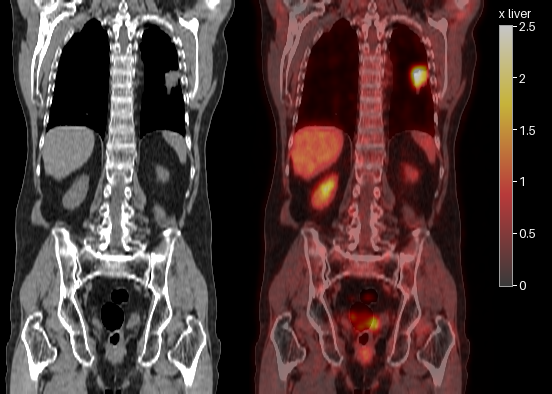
[18F]FDG PET/CT, coronal view; left: CT; right: fused PET/CT.
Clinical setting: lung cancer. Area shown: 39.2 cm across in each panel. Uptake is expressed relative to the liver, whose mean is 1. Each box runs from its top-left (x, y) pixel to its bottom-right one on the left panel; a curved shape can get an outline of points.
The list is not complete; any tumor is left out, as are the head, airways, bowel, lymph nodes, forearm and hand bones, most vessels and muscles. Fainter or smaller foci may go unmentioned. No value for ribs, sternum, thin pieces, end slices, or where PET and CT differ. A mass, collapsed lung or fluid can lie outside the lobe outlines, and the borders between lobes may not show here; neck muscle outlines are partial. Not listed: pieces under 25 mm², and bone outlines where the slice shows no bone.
The plane lies in the back part of the trunk.
Anatomy and uptake:
- Left kidney: (155, 166) to (168, 180)
- Right kidney: (62, 175) to (88, 209); mean uptake 1.4 times the liver's
- Liver: (43, 128) to (94, 180); mean uptake on this slice 1.1 times the whole liver's mean
- Left lower lobe: (140, 44) to (184, 133); mean uptake 0.2 times the liver's
- Right lower lobe: (47, 56) to (108, 137); mean uptake 0.2 times the liver's
- Left upper lobe: (142, 25) to (175, 49)
- Right upper lobe: (59, 19) to (108, 71); mean uptake 0.2 times the liver's
- Spleen: (163, 131) to (186, 165); mean uptake 0.8 times the liver's
- Aorta: (138, 63) to (144, 77)
- Left deep back muscles: (128, 0) to (143, 18); mean uptake 0.4 times the liver's
- Right deep back muscles: (100, 0) to (117, 15); mean uptake 0.5 times the liver's
- Left gluteus medius: (173, 241) to (206, 315); mean uptake 0.4 times the liver's
- Right gluteus medius: (21, 235) to (53, 315); mean uptake 0.3 times the liver's
- Left gluteus minimus: outline (171, 275) (171, 280) (172, 281) (172, 287) (173, 288) (174, 299) (176, 300) (176, 302) (178, 306) (178, 309) (178, 306) (177, 305) (173, 305) (173, 303) (171, 302) (171, 300) (170, 299) (170, 294) (169, 293) (169, 288) (168, 287) (168, 285) (169, 284) (169, 281) (170, 280)
- Right gluteus minimus: (53, 278) to (58, 302)
- Left psoas: (136, 191) to (144, 209)
- Right psoas: (92, 181) to (101, 209)
- Left ilium, acetabulum and ischium: outline (168, 228) (177, 228) (180, 231) (171, 253) (166, 275) (171, 318) (161, 331) (157, 359) (152, 365) (141, 365) (138, 360) (145, 346) (147, 322) (156, 299) (152, 288) (148, 287) (151, 277) (151, 253) (155, 253) (156, 256) (158, 253) (159, 256) (160, 253) (161, 256) (164, 255) (167, 249) (164, 231) (167, 231); mean uptake 0.3 times the liver's
- Right ilium, acetabulum and ischium: (52, 228) to (93, 365); mean uptake 0.3 times the liver's
- Sacrum: (76, 247) to (149, 284); mean uptake 0.5 times the liver's
- Right clavicle: (70, 0) to (81, 2)
- Left femur: (169, 316) to (205, 387); mean uptake 0.2 times the liver's
- Right femur: (21, 313) to (55, 380); mean uptake 0.1 times the liver's
- Left humerus: (205, 0) to (219, 12)
- Right humerus: (34, 0) to (54, 12)
- Left scapula: outline (179, 19) (183, 19) (184, 22) (189, 22) (190, 19) (197, 19) (198, 22) (196, 31) (197, 87) (192, 99) (189, 94) (194, 90) (196, 77) (196, 41) (192, 31) (183, 27); mean uptake 0.4 times the liver's
- Right scapula: outline (55, 0) (60, 0) (61, 3) (75, 3) (75, 12) (73, 15) (67, 15) (62, 21) (58, 21) (53, 28) (39, 69) (37, 90) (42, 102) (37, 102) (36, 99) (32, 99) (31, 75) (32, 59) (39, 37) (40, 13) (48, 13); mean uptake 0.3 times the liver's
- Vertebrae (parts of 17 levels): (119, 3) to (126, 12) and (116, 13) to (130, 21) and (125, 16) to (144, 30) and (106, 19) to (121, 27) and (114, 28) to (118, 43) and (128, 28) to (134, 40) and (113, 44) to (131, 58) and (112, 59) to (132, 71) and (111, 72) to (132, 87) and (111, 88) to (132, 99) and (111, 100) to (133, 115) and (109, 116) to (133, 130) and (107, 131) to (134, 146) and (106, 150) to (135, 165) and (106, 166) to (132, 183) and (103, 184) to (110, 196) and (125, 188) to (130, 199) and (99, 203) to (108, 215) and (122, 203) to (133, 215) and (90, 216) to (110, 234) and (121, 216) to (135, 230) and (84, 231) to (108, 246) and (122, 231) to (144, 249); mean uptake 0.6 times the liver's
- Right ribs: (101, 19) to (105, 24) and (108, 28) to (111, 33) and (65, 31) to (72, 40) and (110, 44) to (113, 49) and (55, 50) to (60, 58) and (51, 63) to (56, 68) and (49, 75) to (54, 80) and (48, 84) to (53, 93) and (47, 97) to (51, 105) and (43, 116) to (47, 124) and (39, 138) to (43, 146) and (37, 166) to (39, 174)
- Left ribs: outline (149, 16) (155, 16) (156, 19) (161, 19) (162, 22) (168, 22) (168, 24) (171, 25) (171, 30) (169, 27) (165, 27) (164, 24) (158, 24) (157, 21) (148, 21) and (136, 31) to (141, 37) and (174, 38) to (181, 46) and (134, 41) to (137, 49) and (178, 50) to (184, 58) and (180, 63) to (185, 71) and (181, 78) to (187, 87) and (184, 94) to (188, 102) and (185, 113) to (188, 124) and (186, 138) to (190, 149) and (191, 166) to (193, 177) and (186, 191) to (188, 196)
On PET there is increased uptake at (75, 188) to (78, 190), in or next to the right kidney (peak uptake 2.1 times the liver's mean).
Focal uptake in the left lung field, in or next to the left lower lobe, at (162, 66) to (177, 87): peak above 2.5 times the liver's mean, the top of the scale.